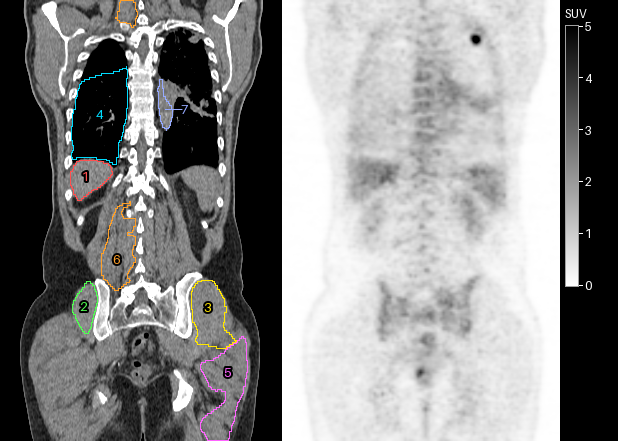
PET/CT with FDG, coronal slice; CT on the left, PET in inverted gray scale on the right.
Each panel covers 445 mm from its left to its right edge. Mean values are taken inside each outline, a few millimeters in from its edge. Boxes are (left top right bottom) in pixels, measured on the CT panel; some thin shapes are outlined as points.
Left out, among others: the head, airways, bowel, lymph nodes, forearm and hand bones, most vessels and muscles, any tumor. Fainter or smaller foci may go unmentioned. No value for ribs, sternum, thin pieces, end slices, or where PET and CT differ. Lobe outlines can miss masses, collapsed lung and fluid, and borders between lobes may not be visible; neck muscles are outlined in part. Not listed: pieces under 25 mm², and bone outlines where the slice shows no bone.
The plane lies in the back part of the trunk.
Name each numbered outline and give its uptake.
1: liver, mean SUV 2.2
2: right gluteus medius, mean SUV 0.6
3: left gluteus medius, mean SUV 0.6
4: lower lobe of the right lung, mean SUV 1.0
5: left gluteus maximus, mean SUV 0.5
6: right paraspinal muscles, mean SUV 0.7
7: aorta
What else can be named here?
Upper lobe of the right lung: (81 39 126 80); mean SUV 0.8
Spleen: (181 167 218 211); mean SUV 1.9
Left paraspinal muscles: (145 199 177 280) and (146 0 165 22); mean SUV 0.7
Right gluteus maximus: (32 313 113 440); mean SUV 0.4
Left iliac bone: (174 272 201 337); mean SUV 1.7
Left ischium: (173 370 191 410); mean SUV 1.0
Right iliac bone: (93 278 108 339); mean SUV 1.9
Right ischium: (97 392 106 402)
Sacrum: (108 285 177 333); mean SUV 1.8
Left scapula: outline 235,0 242,1 238,4 234,16 227,24 231,76 225,89 222,89 222,86 229,78 230,66 225,42 225,30 220,23 215,22 213,17 219,17 220,19 226,17; mean SUV 0.8
Right scapula: outline 49,2 55,4 56,22 64,36 72,36 76,30 82,30 75,37 67,39 66,65 60,79 64,90 63,93 61,93 59,87 59,73 65,63 65,45 57,30 54,29 43,12 43,4 48,4; mean SUV 1.1
Vertebrae (parts of 17 levels): (138 0 143 8) and (137 15 147 23) and (131 21 163 38) and (120 23 128 31) and (148 36 154 55) and (126 38 139 46) and (131 53 152 70) and (130 71 151 85) and (130 86 152 100) and (130 101 152 115) and (128 116 154 132) and (131 131 137 143) and (144 133 152 145) and (128 148 135 164) and (147 150 152 162) and (123 165 157 192) and (126 186 130 194) and (148 188 153 196) and (134 195 145 211) and (148 208 152 217) and (126 210 130 217) and (136 218 143 232) and (136 238 142 252) and (134 259 144 271) and outline 140,276 148,283 155,283 153,290 147,290 141,284 133,292 127,294 125,287 136,283 140,279; mean SUV 1.9
Right ribs: (109 34 123 40) and (84 38 102 46) and (126 51 132 59) and (77 53 88 61) and (128 68 130 74) and (73 69 81 82) and (70 88 76 98) and (67 109 71 119) and (125 129 129 140) and (66 131 70 143) and (120 148 127 157) and (65 156 70 168) and (113 175 121 185) and (65 190 70 200) and (77 216 81 224)
Left ribs: (165 21 203 33) and (155 38 162 46) and (204 38 212 46) and (153 53 157 61) and (209 53 215 63) and (211 71 217 82) and (214 92 220 102) and (216 113 221 125) and (155 131 157 136) and (218 137 222 149) and (154 148 160 157) and (219 163 224 175) and (159 176 166 189) and (218 197 222 205) and (202 221 206 228)
A focus of increased uptake lies in the chest, left of the midline, at (188 34 198 44); peak above the display maximum of SUV 5.